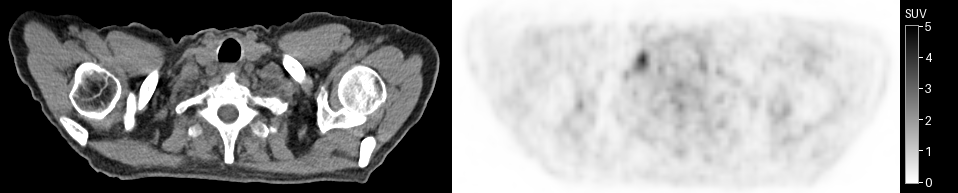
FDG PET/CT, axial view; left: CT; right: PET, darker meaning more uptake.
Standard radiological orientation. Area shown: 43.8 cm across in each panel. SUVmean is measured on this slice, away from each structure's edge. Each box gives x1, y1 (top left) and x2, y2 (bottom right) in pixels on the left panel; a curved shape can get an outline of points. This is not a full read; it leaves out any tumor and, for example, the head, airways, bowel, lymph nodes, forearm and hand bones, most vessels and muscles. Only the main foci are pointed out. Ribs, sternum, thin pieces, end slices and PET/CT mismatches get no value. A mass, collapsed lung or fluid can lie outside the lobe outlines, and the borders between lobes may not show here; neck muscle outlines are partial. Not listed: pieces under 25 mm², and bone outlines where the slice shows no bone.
The slice passes through the thoracic inlet.
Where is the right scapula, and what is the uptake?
At x1=62 y1=117 x2=87 y2=145 and x1=121 y1=94 x2=137 y2=129; mean SUV 0.4.
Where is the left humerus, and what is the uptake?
At x1=338 y1=66 x2=386 y2=117; mean SUV 0.5.
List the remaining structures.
Vertebrae (parts of three levels): x1=210 y1=74 x2=247 y2=98 and outline 214,99 242,99 246,107 258,113 236,133 232,162 225,162 225,143 219,130 197,113 and x1=253 y1=123 x2=267 y2=136 and x1=190 y1=126 x2=199 y2=136; mean SUV 1.2
Left paraspinal muscles: x1=236 y1=131 x2=263 y2=159; mean SUV 0.8
Right lobe of the thyroid: x1=208 y1=42 x2=219 y2=62
Left rib: x1=253 y1=98 x2=286 y2=113
Left scapula: x1=318 y1=92 x2=367 y2=131 and x1=359 y1=137 x2=376 y2=166; mean SUV 0.8
Left clavicle: x1=283 y1=55 x2=305 y2=83; mean SUV 0.3
Left lobe of the thyroid: x1=241 y1=41 x2=252 y2=58
Right paraspinal muscles: x1=195 y1=125 x2=221 y2=156; mean SUV 0.7
Right rib: x1=176 y1=94 x2=207 y2=113
Right clavicle: x1=137 y1=71 x2=158 y2=111; mean SUV 0.5
Right humerus: x1=70 y1=62 x2=120 y2=118; mean SUV 0.5
A focus of increased uptake lies in the lower neck, right of the midline, at x1=186 y1=54 x2=193 y2=66; SUV up to 4.1 here.